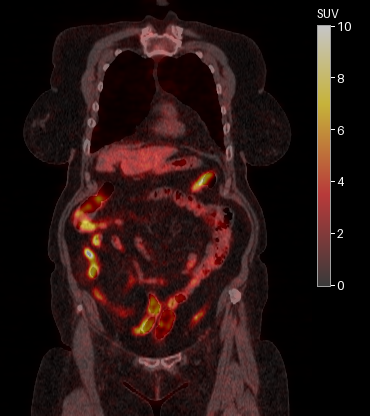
PET/CT with FDG, coronal view; PET fused with CT.
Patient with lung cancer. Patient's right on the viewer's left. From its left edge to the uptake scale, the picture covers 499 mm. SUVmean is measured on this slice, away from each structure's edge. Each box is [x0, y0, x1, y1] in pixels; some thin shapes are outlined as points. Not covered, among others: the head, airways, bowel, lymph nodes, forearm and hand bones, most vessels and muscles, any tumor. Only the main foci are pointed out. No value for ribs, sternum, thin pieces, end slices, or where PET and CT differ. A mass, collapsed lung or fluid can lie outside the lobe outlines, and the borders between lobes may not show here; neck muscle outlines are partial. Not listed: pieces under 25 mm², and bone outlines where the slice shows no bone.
The plane lies in the front part of the trunk.
The liver is at [94, 146, 177, 173], SUVmean 3.0. Right middle lobe [90, 94, 149, 151]: SUVmean 0.4, well below the liver. The left upper lobe is at [158, 54, 223, 147], SUVmean 0.5, well below the liver. Right upper lobe, [101, 51, 152, 98], SUVmean 0.4, well below the liver. Stomach [152, 156, 203, 173]: SUVmean 2.4, below the liver. Right ventricle [155, 101, 187, 136]: SUVmean 1.5, below the liver. Left femoral artery at [207, 345, 209, 349]. The left iliopsoas is at [220, 309, 232, 338], SUVmean 1.0. Left pubic bone near the pubic tubercle, [161, 352, 180, 368], SUVmean 1.2. Left ilium [229, 289, 240, 303]: SUVmean 1.0. Right pubic bone near the pubic tubercle [139, 358, 158, 368]: SUVmean 1.5. Right ilium at [76, 304, 81, 310]. Left clavicle: [172, 26, 181, 38]. Right clavicle: [141, 26, 150, 36]. Sternum: [142, 32, 177, 55]. Right ribs: [115, 51, 120, 55] and [103, 64, 107, 70] and [97, 82, 101, 91] and [93, 103, 97, 110] and [87, 118, 93, 126] and [83, 139, 89, 153]. Left ribs: [196, 52, 201, 57] and [209, 66, 213, 72] and [216, 84, 220, 93] and [221, 107, 225, 113] and [224, 124, 229, 132] and [226, 146, 231, 158].
There is also increased uptake at [75, 204, 102, 229], [83, 247, 97, 276], [193, 172, 211, 190] and [92, 234, 98, 244] (brightest of these: peak above SUV 10, the top of the scale), outside the named organs. Uptake is also increased at [133, 317, 153, 333] and [147, 298, 159, 316] (brightest of these: peak SUV 8.5 in this picture).